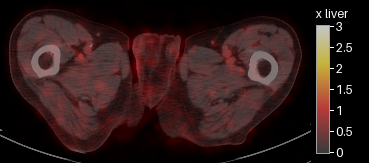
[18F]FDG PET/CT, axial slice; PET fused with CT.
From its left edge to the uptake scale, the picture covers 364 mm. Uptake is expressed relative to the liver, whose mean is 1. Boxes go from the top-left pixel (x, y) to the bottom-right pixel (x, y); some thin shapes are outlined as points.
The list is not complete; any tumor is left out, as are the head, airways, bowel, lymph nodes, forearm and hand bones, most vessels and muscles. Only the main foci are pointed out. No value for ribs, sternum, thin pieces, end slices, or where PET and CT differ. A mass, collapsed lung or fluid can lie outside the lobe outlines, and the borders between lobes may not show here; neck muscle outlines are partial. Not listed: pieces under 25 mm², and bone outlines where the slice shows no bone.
Upper thighs.
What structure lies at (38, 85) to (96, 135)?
Right gluteus maximus, mean uptake 0.3 times the liver's.
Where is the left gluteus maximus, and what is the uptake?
At (205, 91) to (263, 134); mean uptake 0.3 times the liver's.
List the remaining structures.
Right femur: (31, 45) to (60, 76); mean uptake 0.3 times the liver's
Left femur: (248, 51) to (277, 84); mean uptake 0.2 times the liver's